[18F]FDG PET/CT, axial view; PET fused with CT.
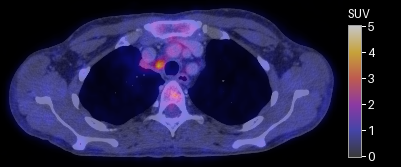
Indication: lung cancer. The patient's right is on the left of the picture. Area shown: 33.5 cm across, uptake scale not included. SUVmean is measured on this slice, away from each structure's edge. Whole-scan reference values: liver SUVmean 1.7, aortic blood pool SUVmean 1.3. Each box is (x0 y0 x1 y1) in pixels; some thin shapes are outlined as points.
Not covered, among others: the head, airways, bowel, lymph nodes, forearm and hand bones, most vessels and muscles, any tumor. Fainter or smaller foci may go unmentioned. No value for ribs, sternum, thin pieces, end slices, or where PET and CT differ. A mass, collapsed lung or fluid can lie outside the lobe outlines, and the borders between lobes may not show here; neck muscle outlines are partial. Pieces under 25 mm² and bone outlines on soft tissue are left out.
Chest.
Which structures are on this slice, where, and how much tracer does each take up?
[{"structure": "left upper lobe", "location": "(189 39 270 125)", "uptake": "SUVmean about 0.3, well below the liver"}, {"structure": "right upper lobe", "location": "(80 46 160 123)", "uptake": "SUVmean about 0.3, well below the liver"}, {"structure": "left deep back muscles", "location": "(179 121 205 142)", "uptake": "SUVmean about 0.7"}, {"structure": "right deep back muscles", "location": "(137 123 168 143)", "uptake": "SUVmean about 0.7"}, {"structure": "left scapula", "location": "outline 299,89 308,92 297,98 289,116 266,134 263,145 233,145 235,140 259,136 283,118 290,109 295,91"}, {"structure": "right scapula", "location": "outline 42,96 50,98 55,112 77,133 87,137 113,138 117,143 112,145 103,140 91,140 80,149 74,148 76,136 59,121 47,104 36,100"}, {"structure": "sternum", "location": "(145 20 200 38)"}, {"structure": "vertebra", "location": "outline 169,83 181,87 185,111 202,118 201,123 196,118 186,118 173,135 159,120 149,118 157,113 165,118 178,118 182,114 176,103 168,103 160,111 160,98", "uptake": "SUVmean about 1.9"}, {"structure": "right ribs", "location": "(116 38 127 47) and (79 68 88 80) and (73 95 78 106) and (87 117 108 130)"}, {"structure": "left ribs", "location": "(221 35 228 39) and (258 57 268 69) and (271 92 276 104) and (241 117 262 130)"}]
A focus of increased uptake lies in the chest, near the midline, at (155 60 163 68); peak SUV 4.0 in this picture.